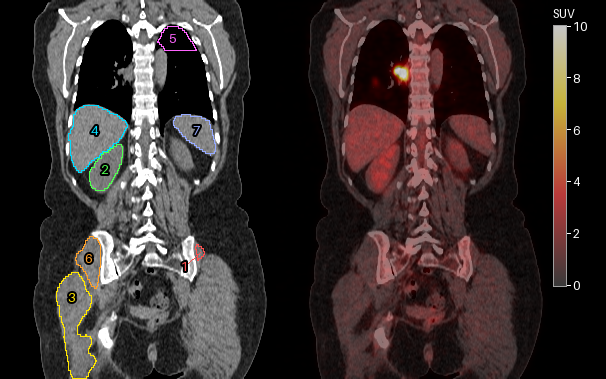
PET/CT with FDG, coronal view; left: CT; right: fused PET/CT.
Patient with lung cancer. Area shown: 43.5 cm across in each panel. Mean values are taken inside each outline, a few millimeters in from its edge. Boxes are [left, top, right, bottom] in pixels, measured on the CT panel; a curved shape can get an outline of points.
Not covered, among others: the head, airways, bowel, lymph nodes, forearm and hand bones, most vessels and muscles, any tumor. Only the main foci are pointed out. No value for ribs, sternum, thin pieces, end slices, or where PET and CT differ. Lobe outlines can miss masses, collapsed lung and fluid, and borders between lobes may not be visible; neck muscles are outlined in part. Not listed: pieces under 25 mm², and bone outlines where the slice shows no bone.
The plane lies in the back part of the trunk.
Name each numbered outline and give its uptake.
1: left gluteus medius
2: right kidney, mean SUV 2.6
3: right gluteus maximus, mean SUV 0.7
4: liver, mean SUV 2.1
5: upper lobe of the left lung, mean SUV 0.4
6: right gluteus medius, mean SUV 0.7
7: spleen, mean SUV 1.6
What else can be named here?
Left kidney: [171, 139, 192, 168]; mean SUV 1.9
Lower lobe of the left lung: [158, 51, 212, 132] and [156, 43, 160, 48]; mean SUV 0.5
Lower lobe of the right lung: [75, 41, 131, 121]; mean SUV 0.6
Upper lobe of the right lung: [83, 21, 129, 59]; mean SUV 0.4
Aorta: [155, 49, 166, 87]; mean SUV 1.4
Left paraspinal muscles: [153, 171, 186, 237] and [146, 2, 163, 23]; mean SUV 0.7
Right paraspinal muscles: [120, 201, 141, 232] and [122, 2, 138, 23] and [130, 189, 137, 194]; mean SUV 0.8
Left gluteus maximus: [183, 253, 235, 378]; mean SUV 0.7
Left iliac bone: [182, 236, 195, 280]; mean SUV 1.8
Right iliac bone: [92, 231, 117, 282]; mean SUV 1.6
Right ischium: [98, 326, 112, 348]; mean SUV 0.9
Right pelvic bone: [111, 313, 114, 320]
Sacrum: [142, 253, 184, 275] and [114, 244, 144, 275] and [156, 244, 166, 252]; mean SUV 1.4
Left scapula: outline 218,15 220,20 210,26 210,33 214,39 220,62 221,87 217,56 215,49 213,48 211,36 205,27 205,24 212,24
Right scapula: outline 59,9 63,9 63,12 67,18 73,23 75,23 74,31 71,38 67,41 66,52 64,56 64,87 66,88 67,92 66,97 64,97 63,95 62,87 64,82 63,60 65,45 67,39 70,37 72,33 72,26 70,23 64,20 59,12
Vertebrae (parts of 17 levels): [140, 0, 143, 7] and [140, 11, 144, 18] and [122, 15, 128, 22] and [159, 17, 161, 20] and [132, 21, 152, 29] and [132, 30, 138, 37] and [147, 30, 154, 37] and [134, 45, 151, 57] and [134, 58, 151, 70] and [134, 71, 151, 85] and [134, 84, 154, 97] and [134, 98, 154, 112] and [134, 113, 154, 125] and [134, 128, 139, 138] and [150, 128, 154, 138] and [134, 143, 140, 155] and [149, 143, 156, 164] and outline 136,158 141,169 149,169 151,171 155,183 149,181 146,177 138,187 138,171 134,170 133,172 129,168 129,165 134,164 and [153, 158, 160, 170] and [131, 176, 137, 185] and [157, 178, 160, 181] and [120, 182, 124, 187] and [142, 186, 151, 198] and [132, 197, 133, 202] and [143, 203, 151, 215] and [138, 220, 154, 232] and [133, 233, 162, 245]; mean SUV 1.8
Right ribs: [90, 21, 102, 29] and [127, 28, 132, 35] and [82, 38, 88, 46] and [133, 41, 135, 50] and [76, 56, 81, 67] and [75, 75, 77, 83] and [73, 92, 75, 102] and [131, 111, 133, 119] and [68, 116, 71, 127] and [66, 143, 67, 155] and [130, 146, 133, 153] and [73, 178, 74, 183]
Left ribs: [177, 23, 191, 29] and [156, 24, 163, 33] and [191, 38, 199, 44] and [152, 41, 154, 50] and [202, 54, 206, 63] and [206, 73, 209, 82] and [209, 92, 212, 100] and [213, 109, 215, 119] and [154, 109, 157, 117] and [155, 129, 159, 136] and [216, 133, 218, 142] and [158, 150, 165, 157] and [211, 161, 214, 170] and [194, 180, 198, 183]
There is a focus of increased uptake in the chest, right of the midline, next to the lower lobe of the right lung and the spine (peak above the display maximum of SUV 10), at [116, 64, 134, 83].